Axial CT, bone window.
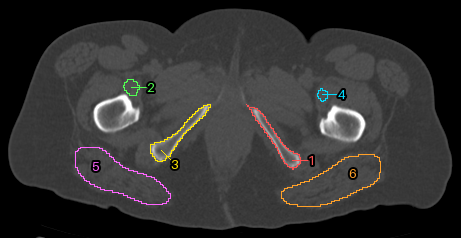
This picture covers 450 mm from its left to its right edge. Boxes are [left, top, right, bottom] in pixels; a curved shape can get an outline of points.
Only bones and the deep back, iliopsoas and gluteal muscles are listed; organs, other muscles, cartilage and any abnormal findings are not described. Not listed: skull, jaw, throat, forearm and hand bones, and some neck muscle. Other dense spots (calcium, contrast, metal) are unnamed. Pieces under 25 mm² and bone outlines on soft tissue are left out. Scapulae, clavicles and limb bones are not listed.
Pelvis.
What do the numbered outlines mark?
1: left hip bone
2: right iliopsoas
3: right hip bone
4: left iliopsoas
5: right gluteus maximus
6: left gluteus maximus